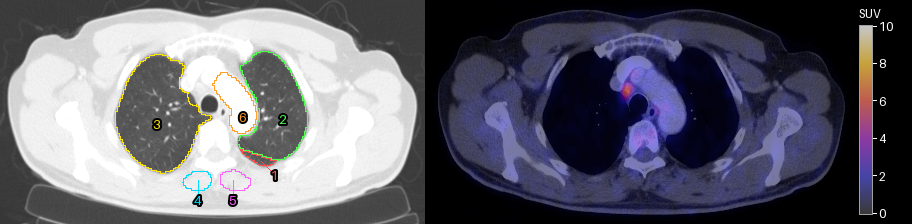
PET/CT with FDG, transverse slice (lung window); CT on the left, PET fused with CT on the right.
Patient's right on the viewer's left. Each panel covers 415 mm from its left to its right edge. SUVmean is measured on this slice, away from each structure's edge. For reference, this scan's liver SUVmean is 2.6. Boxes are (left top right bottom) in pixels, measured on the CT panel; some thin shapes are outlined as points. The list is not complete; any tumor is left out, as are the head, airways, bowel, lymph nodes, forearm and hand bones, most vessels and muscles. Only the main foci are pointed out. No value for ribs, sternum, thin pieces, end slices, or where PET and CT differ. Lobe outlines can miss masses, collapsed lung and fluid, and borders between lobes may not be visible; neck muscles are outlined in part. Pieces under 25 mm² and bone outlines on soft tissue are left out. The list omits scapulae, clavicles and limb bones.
Chest.
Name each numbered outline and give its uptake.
1: left lower lobe
2: left upper lobe, SUVmean 0.4, well below the liver
3: right upper lobe, SUVmean 0.4, well below the liver
4: right deep back muscles, SUVmean 0.8
5: left deep back muscles, SUVmean 0.9
6: aorta, SUVmean 1.7, below the liver
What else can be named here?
Sternum: (182 33 242 50)
Vertebra: (200 120 228 153) and (196 157 236 176); SUVmean 2.4
Right ribs: (166 43 176 57) and (119 57 138 87) and (108 125 116 146) and (123 160 139 174)
Left ribs: (242 41 251 57) and (287 58 312 101) and (306 129 315 148) and (283 158 301 171)
There is a focus of increased uptake in the chest, right of the midline, next to the right upper lobe (peak SUV 6.2 in this picture), at (192 83 202 98).